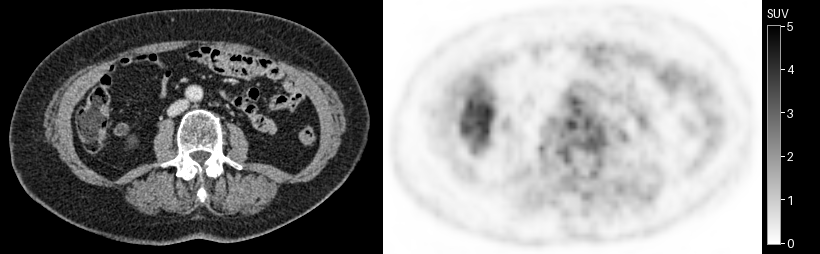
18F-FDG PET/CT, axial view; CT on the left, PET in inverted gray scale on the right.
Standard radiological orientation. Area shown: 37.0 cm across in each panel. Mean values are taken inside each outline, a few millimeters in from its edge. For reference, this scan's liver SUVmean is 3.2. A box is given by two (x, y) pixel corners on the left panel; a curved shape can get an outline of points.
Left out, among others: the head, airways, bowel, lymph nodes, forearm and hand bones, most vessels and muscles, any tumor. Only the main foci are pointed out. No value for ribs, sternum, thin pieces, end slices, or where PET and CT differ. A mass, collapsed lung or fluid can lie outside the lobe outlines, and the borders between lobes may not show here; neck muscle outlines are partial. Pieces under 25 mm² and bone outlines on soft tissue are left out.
Abdomen.
[{"structure": "aorta", "location": "(186, 85)-(202, 101)", "uptake": "SUVmean 1.5, below the liver"}, {"structure": "inferior vena cava", "location": "(168, 100)-(188, 116)"}, {"structure": "left deep back muscles", "location": "(209, 171)-(273, 213)", "uptake": "SUVmean 1.1"}, {"structure": "right deep back muscles", "location": "(129, 172)-(194, 213)", "uptake": "SUVmean 1.0"}, {"structure": "left psoas", "location": "(228, 125)-(247, 159)", "uptake": "SUVmean 1.2"}, {"structure": "right psoas", "location": "(155, 120)-(173, 159)", "uptake": "SUVmean 1.4"}, {"structure": "vertebrae (parts of two levels)", "location": "(161, 111)-(240, 178) and (184, 166)-(196, 179) and (206, 166)-(216, 176) and (198, 189)-(203, 198)", "uptake": "SUVmean 2.4"}]